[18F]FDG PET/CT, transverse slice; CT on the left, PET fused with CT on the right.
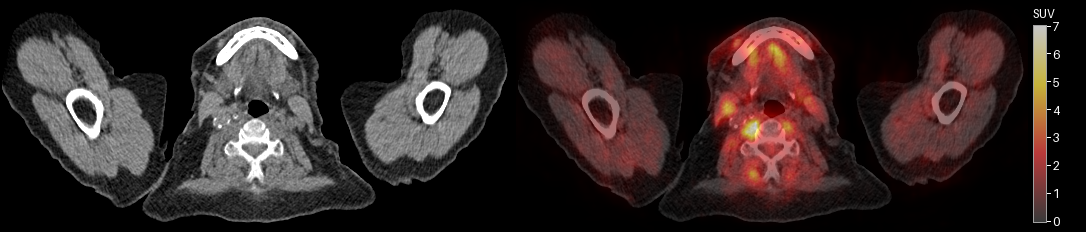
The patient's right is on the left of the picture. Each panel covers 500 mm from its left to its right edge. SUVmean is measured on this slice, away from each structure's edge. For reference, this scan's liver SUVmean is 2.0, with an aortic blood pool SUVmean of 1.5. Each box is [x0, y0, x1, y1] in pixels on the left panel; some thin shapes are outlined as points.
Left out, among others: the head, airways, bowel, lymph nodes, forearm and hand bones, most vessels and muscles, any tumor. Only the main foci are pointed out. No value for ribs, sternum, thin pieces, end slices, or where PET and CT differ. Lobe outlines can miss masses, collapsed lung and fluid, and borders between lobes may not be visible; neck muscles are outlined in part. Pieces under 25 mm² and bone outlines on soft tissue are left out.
Level of the middle cervical spine.
[{"structure": "left deep back muscles (part)", "location": "[264, 160, 282, 183]", "uptake": "SUVmean 2.2"}, {"structure": "right deep back muscles (part)", "location": "[221, 165, 240, 181]", "uptake": "overlapped by the focus"}, {"structure": "left humerus", "location": "[416, 81, 449, 124]", "uptake": "SUVmean 0.7"}, {"structure": "right humerus", "location": "[66, 88, 103, 138]", "uptake": "SUVmean 0.7"}, {"structure": "cervical vertebrae (parts of two levels)", "location": "[243, 119, 263, 130] and outline 241,130 251,137 260,137 267,130 269,142 279,139 282,144 280,155 269,153 260,160 262,179 257,176 248,179 252,165 245,156 224,152 229,140 240,141 238,134"}]
There is a focus of increased uptake at the level of the middle of the neck, right of the midline, next to the spine (peak above SUV 7, the top of the scale), at [224, 116, 245, 141]. Focal uptake at the level of the middle of the neck, over 4 cm in front of the spine, near the midline, at [250, 42, 271, 73]: peak SUV 5.2 in this picture. There is a focus of increased uptake at the level of the middle of the neck, far right of the midline (peak SUV 4.7 in this picture), at [201, 99, 219, 121]. There is a focus of increased uptake at the edge of the right deep back muscles (peak SUV 4.6 in this picture), at [231, 165, 243, 182]. There is a focus of increased uptake at the level of the middle of the neck, left of the midline, next to the spine (peak SUV 4.3 in this picture), at [265, 120, 277, 134]. There is a focus of increased uptake at the level of the middle of the neck, over 4 cm in front of the spine (peak SUV 4.2 in this picture), at [228, 43, 243, 68]. At the edge of a vertebra, degenerative change or muscle can take up FDG; infection, inflammation or a tumor can look the same.